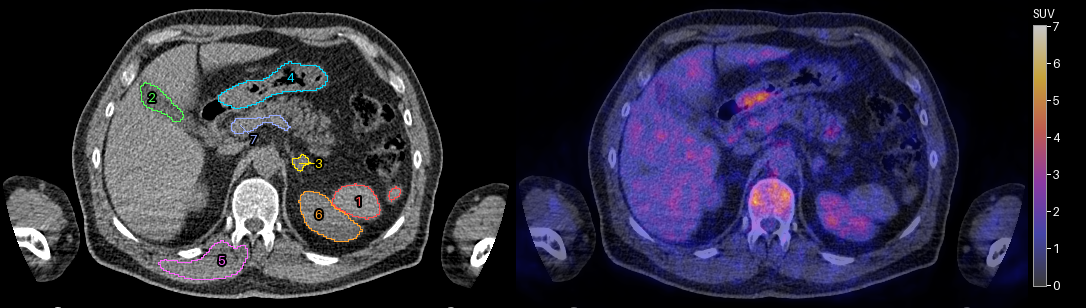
FDG PET/CT, axial view; left: CT; right: fused PET/CT.
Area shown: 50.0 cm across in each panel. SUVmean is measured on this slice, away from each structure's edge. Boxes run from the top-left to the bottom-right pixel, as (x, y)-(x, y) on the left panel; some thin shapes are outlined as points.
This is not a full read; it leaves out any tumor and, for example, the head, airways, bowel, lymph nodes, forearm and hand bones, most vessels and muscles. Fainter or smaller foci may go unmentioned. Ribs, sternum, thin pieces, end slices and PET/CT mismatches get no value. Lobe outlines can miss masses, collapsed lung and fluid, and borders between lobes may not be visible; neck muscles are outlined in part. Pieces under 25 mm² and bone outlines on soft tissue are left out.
Abdominal level.
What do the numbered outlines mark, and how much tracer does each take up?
1: spleen
2: gallbladder, SUVmean 1.3
3: left adrenal gland
4: stomach, SUVmean 1.6; within 1 cm of its outline or inside it: peak SUV 5.3 in this picture
5: right deep back muscles, SUVmean 0.9
6: left kidney, SUVmean 2.4
7: portal and splenic vein, SUVmean 1.8
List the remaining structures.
Right kidney: (189, 185)-(208, 210)
Liver: (104, 83)-(203, 239) and (141, 45)-(196, 108) and (200, 43)-(276, 70); SUVmean 1.8
Pancreas: outline (281, 95) (288, 100) (292, 97) (305, 100) (312, 111) (322, 112) (330, 120) (327, 131) (329, 134) (333, 135) (333, 142) (328, 146) (327, 150) (323, 153) (317, 153) (312, 150) (311, 146) (303, 141) (300, 132) (296, 128) (291, 127) (290, 117) (284, 117) (280, 114) (269, 114) (268, 116) (262, 117) (237, 117) (242, 117) (257, 103) (276, 100); SUVmean 1.2
Aorta: (254, 146)-(280, 174); SUVmean 1.6
Inferior vena cava: (218, 140)-(243, 154); SUVmean 1.2
Left deep back muscles: (258, 243)-(322, 279); SUVmean 0.9
Left humerus: (471, 238)-(494, 266); SUVmean 0.6
Right humerus: (14, 227)-(49, 259); SUVmean 0.9
Vertebra: (232, 178)-(277, 250); SUVmean 3.1
Right ribs: (123, 72)-(133, 82) and (106, 102)-(113, 114) and (94, 148)-(99, 165) and (114, 217)-(136, 239) and (178, 248)-(200, 257)
Left ribs: (392, 80)-(404, 90) and (405, 109)-(411, 124) and (414, 151)-(420, 167) and (385, 217)-(404, 238) and (307, 254)-(337, 264)